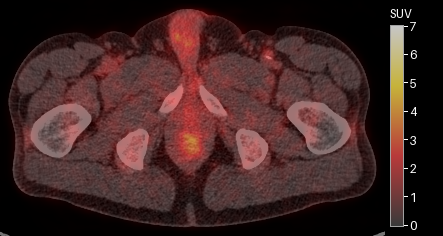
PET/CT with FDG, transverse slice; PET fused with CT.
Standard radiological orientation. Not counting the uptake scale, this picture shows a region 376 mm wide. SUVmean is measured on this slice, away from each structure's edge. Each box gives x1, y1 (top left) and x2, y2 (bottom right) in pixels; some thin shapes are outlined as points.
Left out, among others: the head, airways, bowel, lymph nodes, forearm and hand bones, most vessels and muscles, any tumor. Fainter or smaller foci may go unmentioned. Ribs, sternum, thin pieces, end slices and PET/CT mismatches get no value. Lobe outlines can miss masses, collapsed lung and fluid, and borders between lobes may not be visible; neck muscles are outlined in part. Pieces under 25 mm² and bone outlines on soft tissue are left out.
Pelvic level.
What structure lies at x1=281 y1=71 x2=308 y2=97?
Left iliopsoas, SUVmean 0.6.
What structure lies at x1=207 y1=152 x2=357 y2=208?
Left gluteus maximus, SUVmean 0.5.
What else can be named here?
Left pubic bone: x1=198 y1=83 x2=226 y2=120; SUVmean 1.3
Right ischium: x1=116 y1=129 x2=148 y2=170; SUVmean 1.4
Right femur: x1=30 y1=103 x2=90 y2=157; SUVmean 0.7
Right iliopsoas: x1=72 y1=78 x2=95 y2=102; SUVmean 0.9
Right gluteus maximus: x1=27 y1=155 x2=172 y2=208; SUVmean 0.5
Left femur: x1=287 y1=100 x2=350 y2=154; SUVmean 0.7
Left ischium: x1=235 y1=129 x2=266 y2=168; SUVmean 1.3
Right inferior pubic (ischiopubic) ramus: x1=159 y1=84 x2=183 y2=114